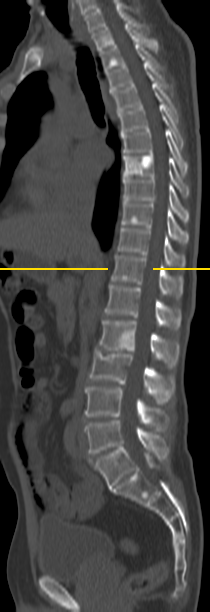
The yellow line on this side view shows where the following axial slice lies.
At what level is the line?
The line runs through the body of T12.
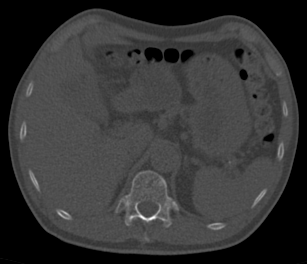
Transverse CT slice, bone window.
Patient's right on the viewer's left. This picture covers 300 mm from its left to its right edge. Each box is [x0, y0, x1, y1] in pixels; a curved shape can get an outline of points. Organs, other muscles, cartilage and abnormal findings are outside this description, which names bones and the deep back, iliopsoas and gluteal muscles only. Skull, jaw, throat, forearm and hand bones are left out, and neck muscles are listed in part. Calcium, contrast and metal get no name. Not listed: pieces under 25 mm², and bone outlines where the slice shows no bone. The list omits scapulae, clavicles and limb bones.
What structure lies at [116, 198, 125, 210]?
Right 12th rib.
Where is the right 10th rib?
At [29, 169, 39, 190].
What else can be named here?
Left deep back muscles: [151, 220, 210, 242]
Right 8th rib: [26, 82, 33, 94]
Left 12th rib: [171, 201, 177, 209]
Left 9th rib: [277, 142, 282, 157]
Right 9th rib: [20, 122, 25, 137]
Left 11th rib: [208, 223, 225, 228]
Right deep back muscles: [83, 217, 141, 239]
Left 8th rib: [283, 102, 287, 114]
T12 vertebra: [124, 171, 171, 225]
Right 11th rib: [56, 209, 70, 219]
Left 10th rib: [253, 189, 265, 205]